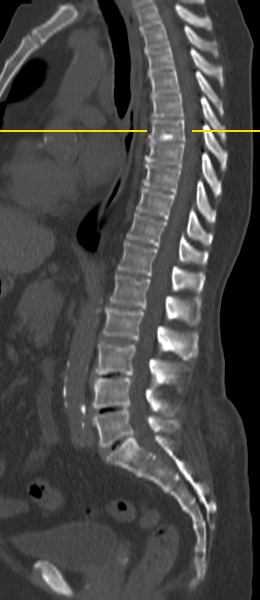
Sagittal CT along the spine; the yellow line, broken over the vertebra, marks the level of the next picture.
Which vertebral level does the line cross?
Level: T7.
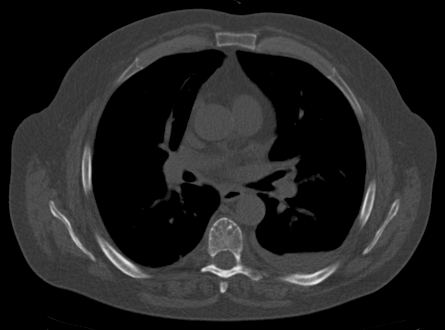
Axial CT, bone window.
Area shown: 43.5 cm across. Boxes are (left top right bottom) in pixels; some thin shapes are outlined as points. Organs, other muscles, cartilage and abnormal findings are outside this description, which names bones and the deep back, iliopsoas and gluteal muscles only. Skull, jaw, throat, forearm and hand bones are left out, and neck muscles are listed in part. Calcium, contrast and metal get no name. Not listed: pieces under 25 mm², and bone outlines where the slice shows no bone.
Part of T6: (220 281 227 292). T7 vertebra at (201 218 260 280). Left 5th rib at outline 332,69 344,81 356,99 362,117 355,112 354,107 340,87 328,77 332,74. Left 6th rib: (360 182 374 229). Left 7th rib: outline 334,264 336,268 321,282 313,285 300,285 278,278 288,275 311,275. Right 5th rib at (117 58 142 83). The right 6th rib is at (81 146 91 194). Right 7th rib: outline 97,236 150,277 134,277 121,271 103,251. The sternum is at (215 32 256 49). Left scapula: outline 396,200 398,200 399,205 395,215 387,223 374,245 364,252. Right scapula: outline 51,201 69,221 74,234 93,256 93,259 76,245 66,226 52,214 49,206. Left deep back muscles at (231 278 277 298). Right deep back muscles at (171 275 217 297).